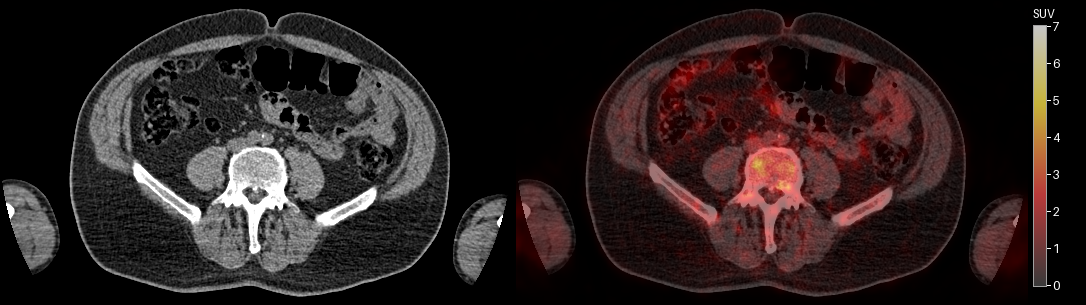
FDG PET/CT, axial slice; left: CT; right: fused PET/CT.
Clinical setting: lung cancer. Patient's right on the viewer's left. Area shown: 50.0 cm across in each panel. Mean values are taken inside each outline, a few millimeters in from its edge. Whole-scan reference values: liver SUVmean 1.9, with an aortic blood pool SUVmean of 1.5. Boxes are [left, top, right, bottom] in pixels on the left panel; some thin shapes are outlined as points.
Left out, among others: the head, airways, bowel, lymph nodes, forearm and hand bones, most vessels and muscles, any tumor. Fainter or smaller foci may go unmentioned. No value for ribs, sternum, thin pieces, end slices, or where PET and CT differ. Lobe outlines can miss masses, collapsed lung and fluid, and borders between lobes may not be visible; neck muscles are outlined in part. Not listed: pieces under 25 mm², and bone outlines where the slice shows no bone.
Lower abdomen, at the iliac crests.
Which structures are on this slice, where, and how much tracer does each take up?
| Structure | Location | Uptake |
|---|---|---|
| left common iliac artery | [261, 133, 273, 145] | - |
| right common iliac artery | [248, 130, 260, 142] | - |
| IVC | [229, 138, 245, 149] | - |
| left paraspinal muscles | [261, 213, 317, 268] | mean SUV 0.8 |
| right paraspinal muscles | [198, 209, 247, 265] | mean SUV 0.7 |
| right gluteus medius | outline 138,186 151,190 161,203 176,210 179,217 169,217 152,205 138,192 | - |
| left psoas muscle | [286, 150, 322, 197] | mean SUV 0.8 |
| right psoas muscle | [189, 147, 225, 188] | mean SUV 0.8 |
| left iliac bone | outline 374,186 376,195 367,208 358,209 333,225 318,225 317,215 348,203 | mean SUV 1.5 |
| right iliac bone | outline 134,159 158,183 197,207 200,210 199,222 192,223 153,189 138,182 132,169 | mean SUV 1.3 |
| vertebra | outline 255,147 274,150 280,156 285,169 283,194 299,211 294,211 287,203 283,203 282,208 266,206 256,226 259,249 252,252 246,209 240,203 235,205 232,202 226,206 214,201 228,188 231,159 243,150 | mean SUV 2.6 |